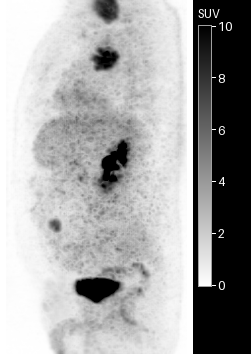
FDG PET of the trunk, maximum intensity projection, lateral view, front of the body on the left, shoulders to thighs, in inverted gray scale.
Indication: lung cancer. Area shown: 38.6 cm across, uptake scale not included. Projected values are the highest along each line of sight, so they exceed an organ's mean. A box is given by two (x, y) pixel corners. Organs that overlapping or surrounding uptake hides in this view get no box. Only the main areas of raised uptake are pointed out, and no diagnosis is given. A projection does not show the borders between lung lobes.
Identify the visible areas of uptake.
Visible uptake, head to foot:
Heart: (50, 62)-(120, 120); peak SUV 5.5 in this picture
Urinary bladder: (72, 272)-(123, 306); peak above SUV 10, the top of the scale
Kidney region: (87, 126)-(138, 201); peak above SUV 10, the top of the scale
Increased uptake at the level of the chest covers (89, 45)-(120, 72) (peak above SUV 10, the top of the scale). An area of increased uptake lies at the level of the chest, covering (90, 0)-(121, 24); peak SUV 9.2 in this picture. There is a focus of increased uptake at the level of the abdomen (peak SUV 6.9 in this picture), at (77, 174)-(88, 184). Focal uptake at the level of the abdomen, at (70, 159)-(79, 166): peak SUV 6.1 in this picture. A focus of increased uptake lies at the level of the chest, at (104, 34)-(114, 46); peak SUV 4.9 in this picture. There is a focus of increased uptake at the level of the abdomen (peak SUV 4.9 in this picture), at (86, 136)-(94, 141).
Further areas of uptake project over the abdomen or pelvis at (118, 304)-(135, 326), (101, 265)-(126, 275), (48, 218)-(61, 233), (131, 262)-(149, 278) and (136, 287)-(142, 294); highest among them: peak SUV 7.5 in this picture.